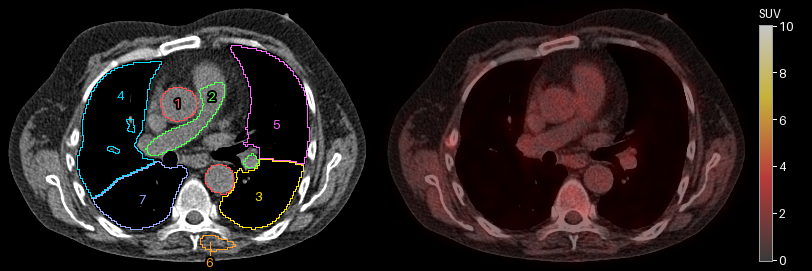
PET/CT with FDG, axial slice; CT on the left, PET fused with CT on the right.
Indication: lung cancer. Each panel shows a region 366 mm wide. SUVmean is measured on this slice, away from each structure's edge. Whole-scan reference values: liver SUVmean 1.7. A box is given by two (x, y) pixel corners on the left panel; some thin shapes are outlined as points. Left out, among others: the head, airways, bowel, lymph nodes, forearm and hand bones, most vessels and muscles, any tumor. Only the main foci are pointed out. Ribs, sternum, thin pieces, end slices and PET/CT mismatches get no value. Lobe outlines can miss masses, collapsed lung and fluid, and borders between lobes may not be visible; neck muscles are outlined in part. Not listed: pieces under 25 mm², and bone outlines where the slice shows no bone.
Chest.
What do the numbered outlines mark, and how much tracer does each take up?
1: aorta, mean SUV 1.6, similar to the liver
2: pulmonary artery, mean SUV 1.4, below the liver
3: lower lobe of the left lung, mean SUV 0.5, well below the liver
4: upper lobe of the right lung, mean SUV 0.4, well below the liver
5: upper lobe of the left lung, mean SUV 0.4, well below the liver
6: left paraspinal muscles, mean SUV 0.8
7: lower lobe of the right lung, mean SUV 0.5, well below the liver
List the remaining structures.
Top of the right ventricular outflow tract or start of the pulmonary artery: (193, 62)-(222, 89); mean SUV 1.4, below the liver
Right paraspinal muscles: (154, 233)-(189, 249); mean SUV 0.6
Left scapula: (301, 153)-(340, 210)
Right scapula: outline (51, 174) (58, 178) (65, 204) (69, 210) (77, 220) (92, 226) (93, 230) (74, 221) (61, 200) (57, 186) (46, 179)
Sternum: (159, 36)-(199, 54)
Vertebrae (parts of two levels): outline (190, 181) (198, 181) (206, 190) (210, 201) (207, 217) (214, 224) (227, 228) (227, 238) (209, 229) (195, 232) (179, 229) (164, 238) (157, 235) (179, 220) (177, 198) (183, 185) and (191, 235)-(198, 246); mean SUV 2.0
Right ribs: (83, 67)-(110, 101) and (68, 130)-(78, 146) and (66, 155)-(73, 171) and (74, 182)-(84, 204) and (172, 207)-(177, 222) and (99, 218)-(130, 237)
Left ribs: (304, 84)-(315, 112) and (308, 142)-(315, 160) and (299, 178)-(309, 203) and (211, 206)-(218, 220) and (251, 221)-(287, 240)